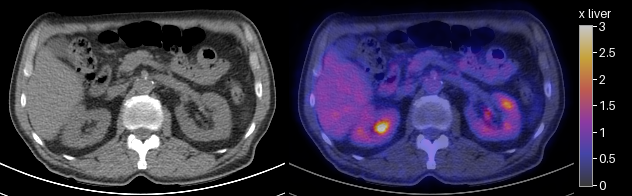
18F-FDG PET/CT, axial view; CT on the left, PET fused with CT on the right.
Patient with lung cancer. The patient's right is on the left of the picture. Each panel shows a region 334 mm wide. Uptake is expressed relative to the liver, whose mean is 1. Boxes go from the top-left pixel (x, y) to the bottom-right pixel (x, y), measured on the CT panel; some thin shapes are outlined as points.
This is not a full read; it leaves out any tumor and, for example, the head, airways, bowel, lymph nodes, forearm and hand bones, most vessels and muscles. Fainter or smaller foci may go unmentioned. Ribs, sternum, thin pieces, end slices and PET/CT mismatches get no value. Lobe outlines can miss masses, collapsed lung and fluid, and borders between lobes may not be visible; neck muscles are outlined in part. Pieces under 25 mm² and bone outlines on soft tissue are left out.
The slice passes through the abdomen.
The gallbladder is at (48, 39) to (68, 57), about 0.6 x liver. Left kidney (175, 93) to (231, 140): about 1.2 x liver. The right kidney is at (61, 105) to (110, 148), about 1.2 x liver. The liver is at (27, 46) to (83, 139), here 1.0 times the whole liver's mean. Pancreas at (119, 50) to (152, 70). The aorta is at (134, 77) to (152, 93), about 0.8 x liver. IVC at (107, 84) to (126, 97). Portal or splenic vein at (125, 60) to (159, 70). The left paraspinal muscles are at (148, 145) to (209, 175), about 0.3 x liver. Right paraspinal muscles, (80, 147) to (136, 175), about 0.3 x liver. Left psoas muscle at (164, 114) to (168, 131). Right psoas muscle at (117, 122) to (122, 133). Vertebrae (parts of two levels): (127, 96) to (160, 111) and (127, 135) to (133, 146) and (152, 136) to (159, 146) and (132, 139) to (154, 168). Right ribs at (21, 94) to (24, 106) and (32, 133) to (41, 144) and (64, 155) to (73, 159). The left ribs are at (256, 83) to (261, 96) and (246, 124) to (254, 136).
Increased uptake in or close to the left kidney lies at (216, 102) to (220, 106); up to 2.2 x liver. Increased uptake in or close to the right kidney lies at (86, 121) to (98, 132); peak above the display maximum of 3 x liver.